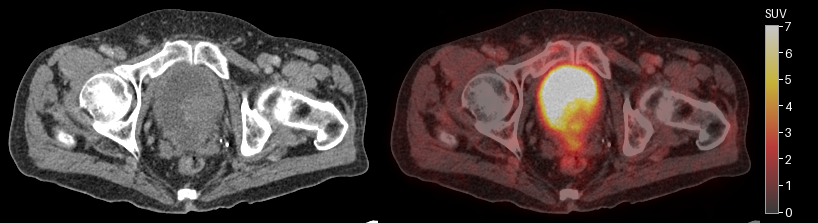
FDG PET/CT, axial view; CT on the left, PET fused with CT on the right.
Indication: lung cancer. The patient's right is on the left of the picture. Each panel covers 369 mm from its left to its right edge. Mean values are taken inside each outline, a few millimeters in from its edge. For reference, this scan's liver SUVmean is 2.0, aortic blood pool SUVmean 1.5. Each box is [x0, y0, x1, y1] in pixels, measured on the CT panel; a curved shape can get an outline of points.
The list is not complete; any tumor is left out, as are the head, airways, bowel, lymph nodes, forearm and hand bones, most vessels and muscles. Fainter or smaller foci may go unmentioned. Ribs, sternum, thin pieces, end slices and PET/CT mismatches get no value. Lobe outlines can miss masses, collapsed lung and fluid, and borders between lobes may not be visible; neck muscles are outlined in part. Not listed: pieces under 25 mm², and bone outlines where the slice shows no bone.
The slice passes through the pelvis.
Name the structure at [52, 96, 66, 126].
Right gluteus minimus.
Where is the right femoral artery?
At [100, 45, 111, 55].
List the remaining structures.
Right iliopsoas: [60, 48, 103, 69]; SUVmean 0.9
Left pubic bone: [195, 42, 228, 78]; SUVmean 1.3
Right femoral vein: [112, 47, 125, 60]
Urinary bladder: [154, 62, 223, 152]; peak above SUV 7, the top of the scale
Right gluteus maximus: outline 33,141 95,161 131,168 162,187 166,198 157,200 133,187 88,172 41,166 32,155; SUVmean 0.7
Left iliopsoas: [284, 61, 316, 92]; SUVmean 0.8
Left gluteus maximus: outline 341,148 351,150 351,157 343,163 304,170 228,194 212,194 212,188 218,182 243,168 323,155; SUVmean 0.7
Right hip bone: outline 175,41 186,42 191,47 191,58 177,61 162,74 147,78 140,85 140,106 134,125 137,150 132,154 93,126 100,119 117,118 126,107 129,95 135,94 131,81 121,80 115,75 115,67 145,61 159,53 166,42; SUVmean 1.0
Left acetabulum and ischium: [241, 96, 271, 155]; SUVmean 0.8
Coccyx or lowest sacrum: [178, 188, 196, 198]
Right femur: [79, 72, 131, 122] and [56, 130, 73, 145]; SUVmean 0.3
Left femoral artery: [271, 56, 280, 64]
Left femur: [258, 87, 348, 149]; SUVmean 0.5
Right gluteus medius: [26, 95, 60, 143]; SUVmean 0.7
Left femoral vein: [258, 53, 270, 66]
On PET there is increased uptake at [157, 65, 214, 130], in or next to the urinary bladder (peak above SUV 7, the top of the scale).